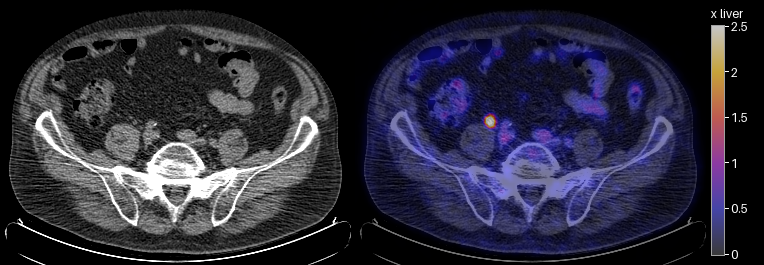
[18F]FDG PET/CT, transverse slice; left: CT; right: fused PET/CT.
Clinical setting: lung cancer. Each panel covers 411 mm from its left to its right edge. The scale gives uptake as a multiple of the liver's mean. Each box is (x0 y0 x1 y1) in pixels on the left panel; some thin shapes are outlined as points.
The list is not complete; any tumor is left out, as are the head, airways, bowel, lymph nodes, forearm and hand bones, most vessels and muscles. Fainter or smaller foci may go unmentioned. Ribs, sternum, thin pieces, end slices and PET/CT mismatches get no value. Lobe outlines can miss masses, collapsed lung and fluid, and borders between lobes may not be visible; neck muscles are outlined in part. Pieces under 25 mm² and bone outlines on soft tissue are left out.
Pelvis.
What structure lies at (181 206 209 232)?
Left deep back muscles, mean uptake 0.2 times the liver's.
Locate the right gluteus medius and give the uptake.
Outline 40,144 46,145 65,161 94,176 104,186 106,194 101,196 52,176 40,161 37,150; mean uptake 0.2 times the liver's.
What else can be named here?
Right iliac artery: (146 120 156 128)
Left iliac artery: (209 139 216 146) and (199 139 204 143)
Right deep back muscles: (140 205 169 232); mean uptake 0.2 times the liver's
Right iliopsoas: (63 125 138 165); mean uptake 0.2 times the liver's
Right gluteus maximus: (67 188 117 228); mean uptake 0.2 times the liver's
Right iliac vein: (143 129 154 144)
Left gluteus maximus: (231 196 282 229); mean uptake 0.2 times the liver's
Sacrum: outline 118,166 144,174 151,170 169,179 185,179 191,176 203,179 229,169 232,173 225,184 218,186 207,197 192,196 173,220 166,204 157,195 151,199 144,198 133,187 122,182 117,173; mean uptake 0.4 times the liver's
Left iliac vein: (177 130 198 145)
Vertebra: (148 143 204 175); mean uptake 0.5 times the liver's
Left iliopsoas: (217 124 296 166); mean uptake 0.2 times the liver's
Left ilium: outline 303,117 308,117 316,126 316,133 309,144 300,152 250,178 237,197 230,216 226,221 213,225 214,204 230,181 233,169 258,167 280,157 292,144; mean uptake 0.3 times the liver's
Right ilium: outline 46,111 51,111 61,138 74,154 95,166 116,167 119,180 137,206 138,217 135,225 120,214 96,172 53,148 40,134 35,125; mean uptake 0.3 times the liver's
Left gluteus medius: outline 310,147 315,148 314,160 299,181 254,200 242,200 246,189 259,176 284,165; mean uptake 0.2 times the liver's
There is also increased uptake at (130 116 139 126) (peak above 2.5 times the liver's mean, the top of the scale), outside the named organs.